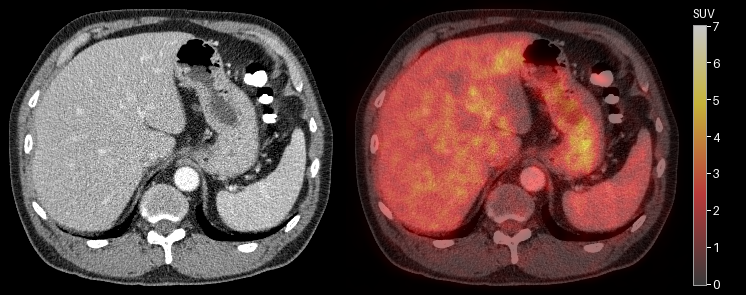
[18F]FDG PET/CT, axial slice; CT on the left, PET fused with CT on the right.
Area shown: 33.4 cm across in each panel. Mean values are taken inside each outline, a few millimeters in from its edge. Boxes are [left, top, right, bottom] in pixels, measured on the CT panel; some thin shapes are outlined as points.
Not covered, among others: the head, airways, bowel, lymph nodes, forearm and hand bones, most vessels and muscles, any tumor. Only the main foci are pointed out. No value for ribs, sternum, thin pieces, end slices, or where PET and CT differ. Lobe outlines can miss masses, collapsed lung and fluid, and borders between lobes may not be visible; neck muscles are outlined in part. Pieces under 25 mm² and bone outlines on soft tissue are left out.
Lower chest and upper abdomen.
[{"structure": "liver", "location": "[32, 31, 191, 232]", "uptake": "mean SUV 2.6"}, {"structure": "lower lobe of the left lung", "location": "outline 198,207 212,227 230,236 269,233 254,240 216,240 207,235 196,218"}, {"structure": "lower lobe of the right lung", "location": "[109, 219, 129, 236]"}, {"structure": "spleen", "location": "[216, 128, 305, 232]", "uptake": "mean SUV 2.1"}, {"structure": "stomach with its contents", "location": "[173, 36, 257, 178]", "uptake": "mean SUV 2.4; in or next to it: SUV up to 5.0 here"}, {"structure": "aorta", "location": "[173, 167, 199, 190]", "uptake": "mean SUV 2.2"}, {"structure": "IVC", "location": "[144, 150, 159, 166]"}, {"structure": "left paraspinal muscles", "location": "[175, 239, 248, 273]", "uptake": "mean SUV 0.6"}, {"structure": "right paraspinal muscles", "location": "[73, 239, 162, 272]", "uptake": "mean SUV 0.7"}, {"structure": "vertebrae (parts of two levels)", "location": "[149, 214, 175, 221] and [175, 228, 183, 232] and outline 172,233 183,236 169,245 171,260 167,263 163,245 151,243 149,238 153,234 167,237"}, {"structure": "right ribs", "location": "[29, 91, 38, 106] and [26, 134, 31, 152] and [33, 202, 45, 218] and [87, 241, 106, 247]"}, {"structure": "left ribs", "location": "[310, 117, 316, 130] and [310, 159, 317, 176] and [286, 216, 299, 230] and [240, 244, 256, 252]"}]